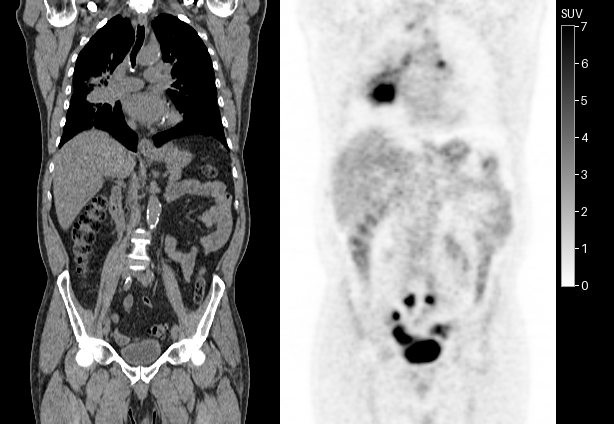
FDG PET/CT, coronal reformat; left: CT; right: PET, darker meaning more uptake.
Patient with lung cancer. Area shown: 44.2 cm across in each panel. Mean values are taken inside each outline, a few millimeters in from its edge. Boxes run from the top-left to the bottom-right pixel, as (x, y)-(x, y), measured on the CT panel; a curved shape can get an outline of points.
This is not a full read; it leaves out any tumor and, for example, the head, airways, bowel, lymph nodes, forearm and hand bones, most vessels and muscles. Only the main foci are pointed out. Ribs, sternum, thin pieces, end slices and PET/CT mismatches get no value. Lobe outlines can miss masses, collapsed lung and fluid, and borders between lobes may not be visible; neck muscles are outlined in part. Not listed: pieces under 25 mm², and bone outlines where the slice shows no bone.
The plane lies in the middle of the trunk.
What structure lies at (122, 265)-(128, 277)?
Right iliac vein.
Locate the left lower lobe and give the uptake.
At (154, 101)-(227, 147); SUVmean 0.3.
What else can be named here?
Inferior vena cava: (124, 152)-(132, 173) and (129, 193)-(135, 207) and (126, 120)-(135, 130) and (133, 214)-(135, 226)
Myocardium: (159, 107)-(181, 128); SUVmean 1.4
Right external iliac vein: (102, 325)-(109, 335)
Right external iliac artery: (104, 317)-(108, 324)
Left external iliac vein: (171, 326)-(177, 339)
Left humerus: (206, 0)-(237, 16); SUVmean 0.4
Right hip bone: outline (64, 270) (67, 272) (67, 292) (80, 319) (85, 335) (88, 338) (105, 341) (125, 364) (131, 368) (138, 368) (138, 378) (135, 382) (131, 382) (117, 361) (99, 363) (84, 346) (79, 346) (79, 341) (75, 337) (63, 296) (60, 294) (57, 284) (57, 278); SUVmean 1.3
Left gluteus minimus: (211, 308)-(226, 352); SUVmean 0.7
Left ventricle: (163, 113)-(167, 119)
Right humerus: (44, 0)-(75, 27); SUVmean 0.6
Left atrium: (124, 92)-(166, 123); SUVmean 1.7
Right iliac artery: (123, 276)-(132, 290)
Left ribs: (178, 15)-(189, 22) and (198, 34)-(205, 38) and (208, 49)-(212, 55) and (212, 62)-(216, 70) and (215, 79)-(219, 87) and (218, 98)-(222, 106) and (222, 118)-(226, 127) and (227, 139)-(231, 147) and (233, 169)-(236, 177) and (234, 201)-(237, 207)
Left external iliac artery: (173, 325)-(177, 329)
Stomach: (149, 143)-(191, 166); SUVmean 2.6
Left upper lobe: (152, 15)-(216, 113); SUVmean 0.5
Right femur: (76, 347)-(92, 367); SUVmean 0.6
Pancreas: (167, 165)-(180, 181); SUVmean 1.8
Right ribs: (96, 19)-(106, 29) and (79, 38)-(88, 44) and (71, 54)-(76, 61) and (68, 68)-(72, 76) and (65, 86)-(69, 95) and (64, 101)-(67, 110) and (60, 118)-(64, 127) and (56, 137)-(59, 145) and (49, 163)-(52, 172) and (48, 191)-(50, 198)
Urinary bladder: (120, 340)-(160, 363); peak above SUV 7, the top of the scale
Left iliac vein: (131, 270)-(149, 284)
Left iliopsoas: outline (165, 268) (172, 276) (179, 293) (180, 303) (186, 311) (196, 310) (206, 299) (210, 289) (207, 309) (189, 337) (180, 337) (178, 333) (178, 313) (173, 307) (166, 288) (163, 277) and (194, 366)-(212, 385); SUVmean 0.9
Left femur: (191, 349)-(204, 365)
Left gluteus medius: (222, 298)-(233, 344); SUVmean 0.6
Aorta: (147, 193)-(160, 230) and (137, 47)-(158, 65); SUVmean 1.8
Right lower lobe: (59, 94)-(136, 149); SUVmean 0.5
Liver: (53, 129)-(128, 230) and (129, 152)-(134, 166); SUVmean 2.1
Vertebrae (parts of four levels): (129, 0)-(152, 10) and (137, 229)-(141, 232) and (129, 238)-(148, 258) and (131, 266)-(142, 269); SUVmean 1.5
Right upper lobe: (72, 15)-(133, 95); SUVmean 0.8
Left scapula: (198, 0)-(201, 5)
Left iliac artery: (145, 266)-(153, 279)
Right iliopsoas: outline (117, 242) (122, 244) (121, 265) (108, 305) (102, 313) (100, 335) (96, 339) (95, 337) (89, 337) (84, 323) (79, 318) (72, 303) (70, 293) (86, 310) (93, 313) (98, 310) (98, 293) (100, 292) (103, 266) (112, 246) and (67, 368)-(85, 387); SUVmean 0.9
Portal and splenic vein: (162, 173)-(166, 177)
Left clavicle: (184, 0)-(193, 5)
Pulmonary artery: (117, 77)-(142, 91) and (145, 68)-(160, 82); SUVmean 1.7
Right gluteus minimus: (58, 300)-(69, 348); SUVmean 0.8
Right clavicle: (87, 2)-(95, 12)
Right gluteus medius: (39, 291)-(59, 357); SUVmean 0.6
Left ilium, acetabulum and pubic bone: outline (214, 276) (218, 276) (224, 288) (216, 304) (206, 337) (191, 347) (185, 361) (180, 363) (163, 361) (148, 382) (144, 382) (140, 378) (140, 370) (142, 368) (153, 364) (172, 343) (194, 339) (198, 325) (211, 301); SUVmean 1.2
Increased uptake in or close to the urinary bladder lies at (112, 325)-(160, 363); peak above SUV 7, the top of the scale.
An area of increased uptake lies in the chest, right of the midline, next to the right upper lobe and the right lower lobe, covering (87, 54)-(130, 104); peak above SUV 7, the top of the scale. A focus of increased uptake lies in the chest, left of the midline, next to the left upper lobe and the pulmonary artery, at (157, 60)-(165, 67); peak SUV 5.8 in this picture. There is a focus of increased uptake in the right lung field, in or next to the right upper lobe (peak SUV 3.2 in this picture), at (128, 24)-(132, 27).
There is also increased uptake at (145, 295)-(154, 305), (74, 240)-(77, 243) and (82, 227)-(84, 230) (highest among them: peak above SUV 7, the top of the scale), outside the named organs. Uptake is also increased at (151, 325)-(167, 337), (123, 295)-(134, 307) and (111, 311)-(119, 320) (highest among them: peak above SUV 7, the top of the scale).